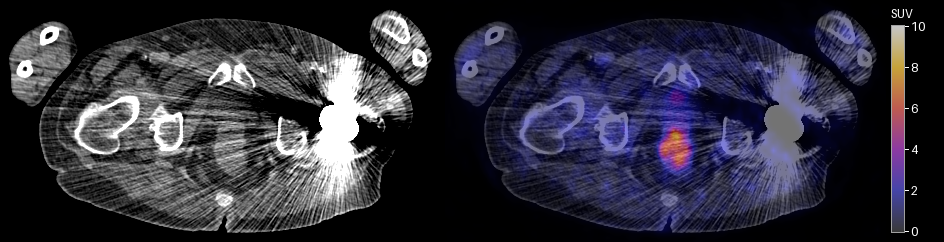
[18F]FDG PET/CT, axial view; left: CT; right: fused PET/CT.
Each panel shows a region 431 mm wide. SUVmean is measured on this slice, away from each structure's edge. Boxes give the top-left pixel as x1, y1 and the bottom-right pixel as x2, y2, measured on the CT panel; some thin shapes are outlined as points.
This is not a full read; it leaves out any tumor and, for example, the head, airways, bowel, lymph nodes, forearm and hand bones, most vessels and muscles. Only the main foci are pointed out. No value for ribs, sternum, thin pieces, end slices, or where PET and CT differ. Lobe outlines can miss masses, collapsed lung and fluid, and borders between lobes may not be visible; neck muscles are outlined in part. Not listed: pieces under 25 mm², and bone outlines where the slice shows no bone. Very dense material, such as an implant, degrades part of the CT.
Pelvic level.
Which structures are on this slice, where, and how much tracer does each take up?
[{"structure": "right femoral artery", "location": "x1=151 y1=53 x2=158 y2=58"}, {"structure": "left gluteus maximus", "location": "x1=246 y1=170 x2=345 y2=215", "uptake": "SUVmean about 0.8"}, {"structure": "right gluteus maximus", "location": "x1=91 y1=162 x2=202 y2=216", "uptake": "SUVmean about 0.7"}, {"structure": "right iliopsoas", "location": "x1=116 y1=65 x2=139 y2=85", "uptake": "SUVmean about 0.8"}, {"structure": "left hip bone", "location": "x1=276 y1=117 x2=307 y2=156", "uptake": "SUVmean about 1.0"}, {"structure": "left pubic body", "location": "x1=234 y1=62 x2=255 y2=88", "uptake": "SUVmean about 1.8"}, {"structure": "right ischium", "location": "x1=149 y1=111 x2=182 y2=152", "uptake": "SUVmean about 1.5"}, {"structure": "right pubic body", "location": "x1=208 y1=63 x2=230 y2=84", "uptake": "SUVmean about 0.9"}, {"structure": "coccyx or lowest sacrum", "location": "x1=216 y1=193 x2=232 y2=204"}, {"structure": "left femur", "location": "x1=319 y1=102 x2=368 y2=159", "uptake": "SUVmean about 0.2"}, {"structure": "right femur", "location": "x1=74 y1=94 x2=139 y2=153", "uptake": "SUVmean about 1.0"}]
There is also increased uptake at x1=215 y1=127 x2=244 y2=167 (peak SUV 7.6 in this picture).